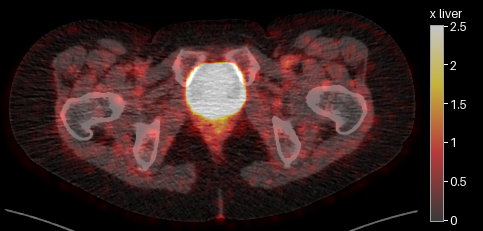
[18F]FDG PET/CT, axial view; fused image.
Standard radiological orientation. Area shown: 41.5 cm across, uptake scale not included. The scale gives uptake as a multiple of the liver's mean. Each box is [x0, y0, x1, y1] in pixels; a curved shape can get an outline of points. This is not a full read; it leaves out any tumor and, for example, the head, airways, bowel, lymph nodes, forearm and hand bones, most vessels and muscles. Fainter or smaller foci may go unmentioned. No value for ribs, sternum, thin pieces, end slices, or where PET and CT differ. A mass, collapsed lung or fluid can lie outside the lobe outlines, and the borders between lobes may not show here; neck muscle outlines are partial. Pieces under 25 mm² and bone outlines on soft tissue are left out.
Pelvis.
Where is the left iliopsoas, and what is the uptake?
At [304, 59, 324, 80]; mean uptake 0.4 times the liver's.
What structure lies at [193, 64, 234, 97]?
Urinary bladder, peak over 2.5 x liver, where the scale ends.
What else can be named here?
Right gluteus maximus: outline 70,141 93,142 106,147 137,172 153,173 187,167 193,172 192,184 184,191 174,191 130,183 80,157 71,148; mean uptake 0.2 times the liver's
Left ischium: [273, 115, 300, 166]; mean uptake 0.3 times the liver's
Right ischium: [133, 118, 159, 169]; mean uptake 0.4 times the liver's
Right femur: [61, 92, 126, 140]; mean uptake 0.2 times the liver's
Left gluteus maximus: outline 333,138 352,138 355,148 301,180 273,186 251,186 245,178 245,170 251,165 290,169; mean uptake 0.2 times the liver's
Left femur: [305, 85, 366, 134]; mean uptake 0.1 times the liver's
Right pubic bone: [171, 50, 206, 86]; mean uptake 0.4 times the liver's
Right iliopsoas: [103, 65, 126, 86]; mean uptake 0.3 times the liver's
Left pubic bone: [224, 48, 259, 84]; mean uptake 0.5 times the liver's
Increased uptake in or close to the urinary bladder lies at [186, 62, 245, 118]; peak over 2.5 x liver, where the scale ends. The bladder's area of uptake on PET is larger than its outline on the CT.